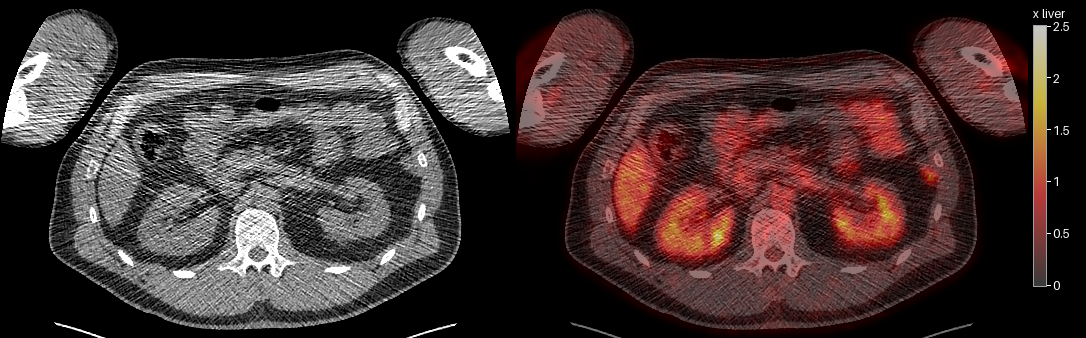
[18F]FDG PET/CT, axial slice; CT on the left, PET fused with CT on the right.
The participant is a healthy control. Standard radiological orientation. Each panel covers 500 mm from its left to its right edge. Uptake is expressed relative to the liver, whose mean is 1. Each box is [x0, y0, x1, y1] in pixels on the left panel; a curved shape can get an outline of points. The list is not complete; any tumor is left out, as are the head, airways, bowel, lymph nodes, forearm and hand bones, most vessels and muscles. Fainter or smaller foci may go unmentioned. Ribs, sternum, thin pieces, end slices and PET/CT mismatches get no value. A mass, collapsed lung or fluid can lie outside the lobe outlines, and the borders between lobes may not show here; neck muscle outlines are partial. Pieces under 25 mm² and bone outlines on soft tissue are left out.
Abdomen.
| Structure | Location | Uptake |
|---|---|---|
| left kidney | [316, 179, 389, 242] | mean uptake 1.0 times the liver's |
| right kidney | [138, 186, 218, 256] | mean uptake 1.1 times the liver's |
| liver | [96, 136, 145, 228] | here 1.0 times the whole liver's mean |
| pancreas | [221, 149, 255, 173] | mean uptake 0.5 times the liver's |
| aorta | [255, 188, 275, 207] | mean uptake 0.8 times the liver's |
| inferior vena cava | [221, 182, 240, 194] | - |
| left deep back muscles | [266, 266, 364, 308] | mean uptake 0.2 times the liver's |
| right deep back muscles | [152, 274, 256, 311] | mean uptake 0.2 times the liver's |
| right psoas | [224, 243, 231, 253] | - |
| right humerus | [4, 111, 25, 127] | - |
| vertebra | [218, 209, 293, 276] | mean uptake 0.6 times the liver's |
| right ribs | [87, 161, 97, 176] and [91, 207, 96, 222] and [118, 250, 133, 265] and [174, 270, 194, 277] | - |
| left ribs | [418, 153, 427, 165] and [418, 204, 424, 219] and [381, 249, 394, 263] and [326, 267, 348, 273] | - |